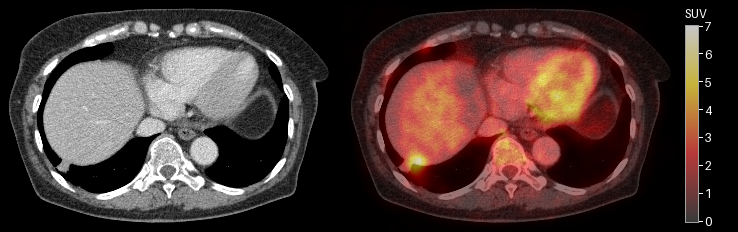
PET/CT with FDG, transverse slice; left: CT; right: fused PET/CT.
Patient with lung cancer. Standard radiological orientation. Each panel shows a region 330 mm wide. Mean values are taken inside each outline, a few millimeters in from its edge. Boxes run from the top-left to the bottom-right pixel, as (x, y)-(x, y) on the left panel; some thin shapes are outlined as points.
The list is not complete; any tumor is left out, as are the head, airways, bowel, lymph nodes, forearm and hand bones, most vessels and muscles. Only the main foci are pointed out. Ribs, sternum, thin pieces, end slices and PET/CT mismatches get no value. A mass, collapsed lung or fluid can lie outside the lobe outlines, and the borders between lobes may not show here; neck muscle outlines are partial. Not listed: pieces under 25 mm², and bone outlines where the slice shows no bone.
Lower chest and upper abdomen.
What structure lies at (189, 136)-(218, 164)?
Aorta, SUVmean 2.1.
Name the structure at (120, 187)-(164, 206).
Right deep back muscles, SUVmean 0.8.
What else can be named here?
Vertebrae (parts of two levels): (139, 137)-(199, 190) and (163, 183)-(173, 196); SUVmean 3.5
Left ribs: (268, 51)-(281, 64) and (283, 85)-(292, 99) and (288, 120)-(292, 138) and (263, 159)-(284, 182) and (187, 163)-(204, 184) and (212, 183)-(241, 193)
Inferior vena cava: (137, 117)-(164, 136); SUVmean 2.5
Left lower lobe: (205, 97)-(287, 186); SUVmean 0.5
Myocardium: (189, 51)-(259, 121); SUVmean 4.0
Right middle lobe: outline (102, 43) (112, 43) (112, 50) (101, 58) (69, 65) (56, 78) (49, 78) (69, 54)
Right ribs: (43, 60)-(56, 73) and (32, 96)-(41, 112) and (36, 131)-(42, 152) and outline (146, 164) (149, 167) (148, 172) (136, 188) (131, 188) (110, 198) (97, 196) (118, 190) (132, 182) and (52, 173)-(75, 192)
Liver: (43, 62)-(142, 164); SUVmean 2.7 outside the focus
Left deep back muscles: (173, 185)-(222, 207); SUVmean 0.9
Left ventricle: (216, 59)-(250, 99); SUVmean 3.0
Right ventricle: (149, 45)-(230, 102); SUVmean 2.3
Right lower lobe: (63, 136)-(155, 192) and outline (49, 79) (56, 79) (42, 106) (41, 121) (45, 141) (56, 155) (56, 165) (52, 164) (46, 155) (37, 122) (43, 91); SUVmean 0.7
Right atrium: (148, 86)-(172, 112)
Left upper lobe: (270, 63)-(281, 84)
There is a focus of increased uptake at the edge of the liver (peak SUV 6.5 in this picture), at (67, 154)-(83, 169).